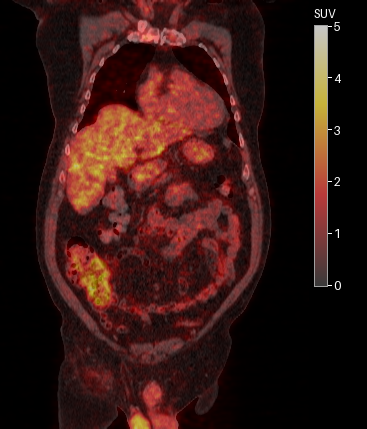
18F-FDG PET/CT, coronal reformat; PET fused with CT.
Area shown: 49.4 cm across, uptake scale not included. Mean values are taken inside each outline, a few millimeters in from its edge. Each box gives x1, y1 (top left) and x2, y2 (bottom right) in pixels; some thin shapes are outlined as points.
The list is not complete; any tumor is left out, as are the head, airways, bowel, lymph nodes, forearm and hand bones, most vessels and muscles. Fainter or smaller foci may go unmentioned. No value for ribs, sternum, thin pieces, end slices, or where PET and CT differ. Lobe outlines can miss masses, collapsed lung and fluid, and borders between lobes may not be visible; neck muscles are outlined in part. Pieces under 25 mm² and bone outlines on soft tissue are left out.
The plane lies in the front part of the trunk.
Anatomy and uptake:
- Gallbladder: x1=107 y1=169 x2=115 y2=183
- Liver: x1=67 y1=105 x2=188 y2=214; mean SUV 2.4
- Lower lobe of the right lung: x1=78 y1=109 x2=97 y2=128
- Middle lobe of the right lung: x1=84 y1=81 x2=135 y2=113; mean SUV 0.6
- Upper lobe of the left lung: outline 173,47 178,49 198,47 207,54 223,79 223,85 229,99 230,111 227,110 227,103 222,96 207,81 196,76 176,57 and x1=227 y1=116 x2=238 y2=143; mean SUV 0.4
- Upper lobe of the right lung: x1=93 y1=43 x2=152 y2=83; mean SUV 0.5
- Pancreas: x1=152 y1=172 x2=172 y2=186
- Stomach with its contents: x1=130 y1=159 x2=165 y2=190 and x1=183 y1=139 x2=213 y2=162; mean SUV 2.0
- Heart muscle: x1=184 y1=86 x2=224 y2=128; mean SUV 1.2
- Right atrium: x1=137 y1=81 x2=160 y2=119; mean SUV 1.8
- Left ventricle: x1=194 y1=94 x2=219 y2=123; mean SUV 1.3
- Right ventricle: x1=159 y1=71 x2=198 y2=126; mean SUV 1.7
- Aorta: x1=148 y1=67 x2=158 y2=83
- Portal or splenic vein: x1=138 y1=144 x2=143 y2=147
- Right clavicle: x1=138 y1=21 x2=146 y2=31
- Sternum: x1=139 y1=28 x2=179 y2=44
- Right ribs: x1=112 y1=45 x2=118 y2=53 and x1=99 y1=58 x2=103 y2=66 and x1=90 y1=73 x2=94 y2=81 and x1=85 y1=90 x2=89 y2=98 and x1=81 y1=105 x2=84 y2=113 and x1=72 y1=124 x2=77 y2=132 and x1=65 y1=144 x2=68 y2=153 and x1=59 y1=172 x2=64 y2=181
- Left ribs: x1=199 y1=43 x2=205 y2=51 and x1=213 y1=58 x2=219 y2=66 and x1=222 y1=75 x2=227 y2=83 and x1=230 y1=96 x2=233 y2=104 and x1=234 y1=112 x2=238 y2=121 and x1=238 y1=133 x2=243 y2=145 and x1=243 y1=165 x2=248 y2=177